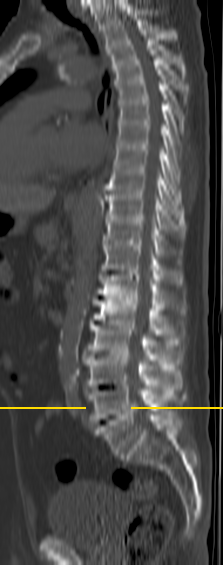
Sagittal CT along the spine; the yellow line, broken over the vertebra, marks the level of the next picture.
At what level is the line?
The line crosses the L5 vertebral body.
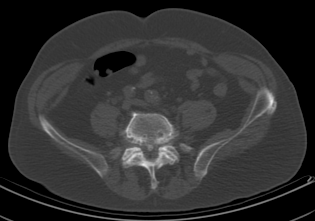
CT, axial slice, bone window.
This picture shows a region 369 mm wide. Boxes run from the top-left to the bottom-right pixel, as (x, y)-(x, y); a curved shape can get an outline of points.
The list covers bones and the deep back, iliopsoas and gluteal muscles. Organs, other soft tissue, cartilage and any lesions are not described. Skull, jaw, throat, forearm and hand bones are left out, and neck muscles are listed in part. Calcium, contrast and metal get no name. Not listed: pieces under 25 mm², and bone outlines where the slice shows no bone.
Anatomy:
- L5: (125, 114)-(175, 147) and outline (139, 152) (149, 162) (153, 162) (160, 152) (173, 160) (173, 163) (165, 163) (154, 169) (157, 181) (154, 188) (151, 186) (150, 173) (144, 166) (124, 166) (124, 163)
- Left iliac bone: outline (263, 87) (273, 95) (274, 111) (255, 119) (243, 132) (222, 146) (199, 179) (194, 171) (198, 154) (207, 146) (232, 136) (243, 126) (259, 90)
- Right iliac bone: outline (40, 116) (66, 140) (100, 154) (107, 165) (105, 174) (100, 176) (81, 156) (52, 138) (42, 128)
- Sacrum: (160, 146)-(177, 156) and (179, 144)-(189, 151) and (112, 149)-(119, 156)
- Left paraspinal muscles: (159, 166)-(194, 197)
- Right paraspinal muscles: (108, 164)-(147, 198)
- Left gluteus medius: outline (264, 115) (268, 119) (268, 126) (259, 141) (238, 154) (214, 163) (220, 150)
- Right gluteus medius: (57, 145)-(84, 162)
- Left psoas muscle: (179, 101)-(213, 130)
- Left iliopsoas muscle: (208, 133)-(225, 141)
- Right psoas muscle: (92, 104)-(118, 136)
- Right iliacus muscle: (80, 142)-(91, 147)